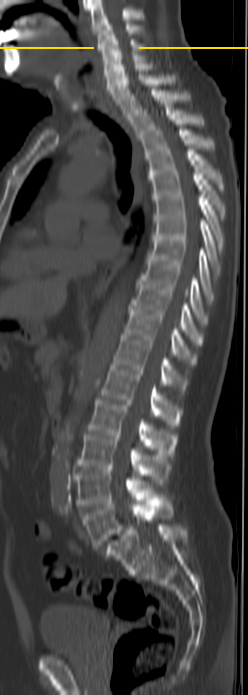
Sagittal CT along the spine; the yellow line, broken over the vertebra, marks the level of the next picture.
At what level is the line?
The line runs through the body of C4.
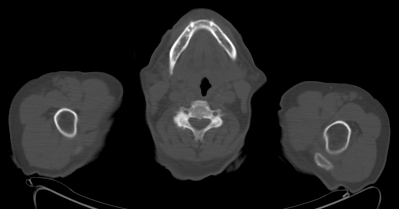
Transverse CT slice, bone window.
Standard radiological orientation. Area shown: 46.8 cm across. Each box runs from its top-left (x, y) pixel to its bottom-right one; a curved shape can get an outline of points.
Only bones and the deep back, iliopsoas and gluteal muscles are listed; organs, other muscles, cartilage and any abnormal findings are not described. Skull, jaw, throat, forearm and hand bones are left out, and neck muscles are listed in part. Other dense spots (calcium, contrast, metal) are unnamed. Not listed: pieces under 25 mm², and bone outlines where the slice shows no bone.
Labeled structures:
- Part of C3: (194, 100) to (205, 104)
- C4 vertebra: (174, 103) to (223, 140)
- Left humerus: (323, 120) to (350, 154)
- Right humerus: (54, 107) to (77, 138)
- Left scapula: (315, 153) to (332, 168)